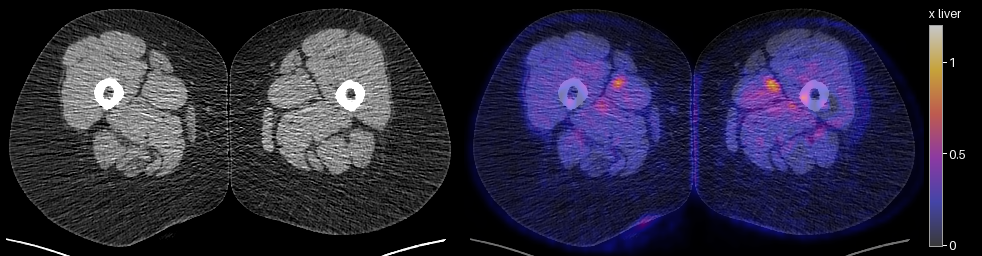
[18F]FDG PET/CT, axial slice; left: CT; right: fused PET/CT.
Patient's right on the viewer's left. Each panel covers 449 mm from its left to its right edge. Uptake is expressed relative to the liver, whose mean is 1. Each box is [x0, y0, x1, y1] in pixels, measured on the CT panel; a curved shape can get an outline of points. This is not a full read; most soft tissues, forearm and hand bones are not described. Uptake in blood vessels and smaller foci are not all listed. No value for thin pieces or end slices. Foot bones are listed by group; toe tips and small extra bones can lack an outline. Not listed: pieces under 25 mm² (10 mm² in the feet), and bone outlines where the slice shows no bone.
The slice passes through the thighs.
Left femur, [335, 80, 364, 111], about 0.3 x liver. The right femur is at [94, 78, 123, 109], about 0.2 x liver.